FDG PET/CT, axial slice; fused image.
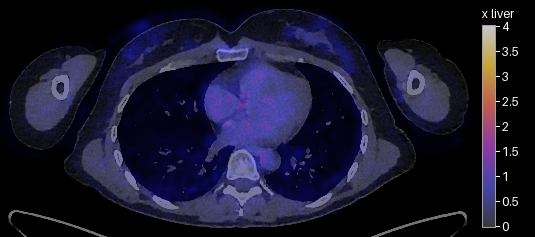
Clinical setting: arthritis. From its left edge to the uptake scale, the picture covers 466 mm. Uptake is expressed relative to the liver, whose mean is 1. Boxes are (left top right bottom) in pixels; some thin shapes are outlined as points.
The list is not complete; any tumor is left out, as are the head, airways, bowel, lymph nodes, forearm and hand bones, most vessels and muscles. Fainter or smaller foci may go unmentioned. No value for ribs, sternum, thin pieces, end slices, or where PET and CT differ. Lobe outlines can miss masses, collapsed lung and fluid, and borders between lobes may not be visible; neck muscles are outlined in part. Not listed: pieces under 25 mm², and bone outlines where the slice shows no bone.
Chest.
Left lower lobe: (266 135 359 200). The right lower lobe is at (120 128 233 200). Right middle lobe: (117 62 233 142). Left upper lobe, (297 62 361 143), mean uptake 0.2 times the liver's. Myocardium: outline 290,75 309,81 313,105 298,129 283,134 283,129 299,117 305,105 303,87 290,83 273,99 253,101 277,81. Left atrium (225 115 282 145): mean uptake 0.8 times the liver's. The right atrium is at (203 83 241 123), mean uptake 0.9 times the liver's. Left ventricle, (250 84 304 128), mean uptake 0.7 times the liver's. Right ventricle, (233 63 289 103), mean uptake 0.8 times the liver's. Aorta (260 149 280 171): mean uptake 0.8 times the liver's. Left deep back muscles (246 197 292 217): mean uptake 0.3 times the liver's. Right deep back muscles, (200 197 238 216), mean uptake 0.3 times the liver's. Left humerus (407 69 425 95): mean uptake 0.2 times the liver's. Right humerus (51 74 68 99): mean uptake 0.2 times the liver's. Sternum at (216 48 248 61). The vertebra is at (226 150 258 180) and (223 187 261 205), mean uptake 0.4 times the liver's. The right ribs are at (160 64 173 71) and (117 93 128 111) and (111 126 116 140) and (114 150 121 165) and (125 170 138 189) and (153 195 176 208). Left ribs: (334 72 352 92) and (360 109 367 123) and (360 135 367 152) and (347 161 356 180) and (259 177 274 195) and (306 194 332 206).